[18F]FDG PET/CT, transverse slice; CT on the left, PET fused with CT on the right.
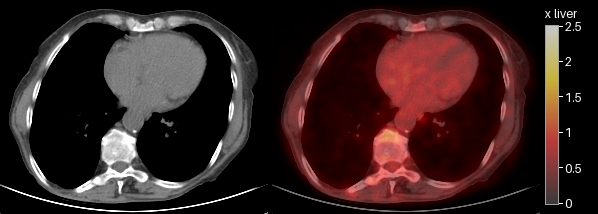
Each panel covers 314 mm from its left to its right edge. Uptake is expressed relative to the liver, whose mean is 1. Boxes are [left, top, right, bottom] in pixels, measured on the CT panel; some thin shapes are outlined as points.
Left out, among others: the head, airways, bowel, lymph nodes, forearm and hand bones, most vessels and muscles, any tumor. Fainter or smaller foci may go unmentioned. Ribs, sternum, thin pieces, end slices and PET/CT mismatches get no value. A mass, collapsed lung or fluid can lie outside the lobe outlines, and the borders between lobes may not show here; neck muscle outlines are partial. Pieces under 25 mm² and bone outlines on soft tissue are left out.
The slice passes through the chest.
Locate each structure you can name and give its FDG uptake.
[{"structure": "lower lobe of the left lung", "location": "[137, 104, 227, 180]", "uptake": "about 0.3 x liver"}, {"structure": "lower lobe of the right lung", "location": "[31, 88, 124, 187]", "uptake": "about 0.3 x liver"}, {"structure": "middle lobe of the right lung", "location": "[36, 24, 123, 103]", "uptake": "about 0.2 x liver"}, {"structure": "upper lobe of the left lung", "location": "[186, 25, 232, 114]", "uptake": "about 0.2 x liver"}, {"structure": "heart muscle", "location": "outline 193,45 206,54 207,68 204,78 191,97 180,104 172,105 170,100 185,93 197,80 202,67 200,56 196,52 189,52 169,67 149,68 175,51"}, {"structure": "left atrium", "location": "[123, 83, 167, 111]", "uptake": "about 0.8 x liver"}, {"structure": "right atrium", "location": "[103, 45, 141, 93]", "uptake": "about 0.8 x liver"}, {"structure": "left ventricle", "location": "[147, 53, 201, 99]", "uptake": "about 0.7 x liver"}, {"structure": "right ventricle", "location": "[129, 33, 192, 69]", "uptake": "about 0.7 x liver"}, {"structure": "aorta", "location": "[123, 111, 144, 130]", "uptake": "about 0.7 x liver"}, {"structure": "left paraspinal muscles", "location": "[124, 180, 158, 193]", "uptake": "about 0.3 x liver"}, {"structure": "right paraspinal muscles", "location": "[89, 182, 116, 198]", "uptake": "about 0.5 x liver"}, {"structure": "sternum", "location": "[132, 21, 154, 31]"}, {"structure": "vertebrae (parts of two levels)", "location": "[103, 143, 134, 165] and [99, 168, 145, 184] and [118, 181, 122, 189]"}, {"structure": "right ribs", "location": "[46, 37, 67, 67] and [32, 82, 40, 100] and [27, 109, 31, 128] and [31, 158, 47, 185] and [77, 176, 98, 191]"}, {"structure": "left ribs", "location": "[222, 39, 235, 63] and [231, 73, 236, 88] and [228, 103, 232, 120] and [209, 142, 221, 166] and [154, 180, 180, 187]"}]